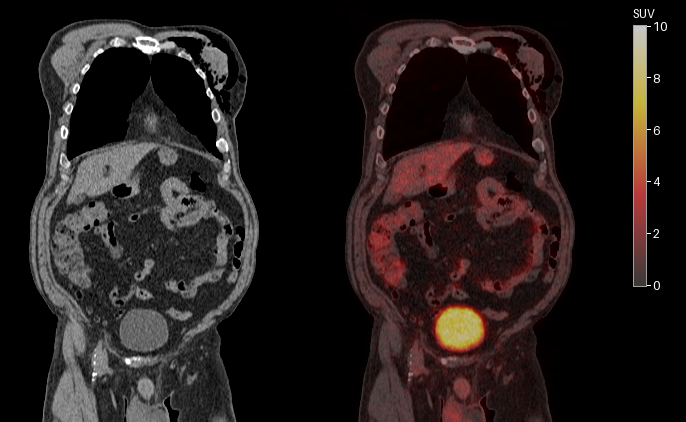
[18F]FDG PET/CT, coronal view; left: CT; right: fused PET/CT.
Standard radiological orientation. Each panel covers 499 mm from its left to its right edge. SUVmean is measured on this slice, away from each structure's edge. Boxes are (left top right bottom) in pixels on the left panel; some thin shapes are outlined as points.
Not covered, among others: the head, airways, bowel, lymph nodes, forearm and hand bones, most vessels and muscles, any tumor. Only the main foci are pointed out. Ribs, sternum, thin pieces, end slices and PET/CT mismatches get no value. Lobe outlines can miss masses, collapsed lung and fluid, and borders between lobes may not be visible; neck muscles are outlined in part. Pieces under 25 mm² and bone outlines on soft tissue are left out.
The plane lies in the front part of the trunk.
[{"structure": "bladder", "location": "(119 311 167 352)", "uptake": "SUV up to 8.9 here"}, {"structure": "gallbladder", "location": "(72 193 84 203)", "uptake": "mean SUV 1.1, below the liver"}, {"structure": "liver", "location": "(66 143 160 203)", "uptake": "mean SUV 1.9"}, {"structure": "middle lobe of the right lung", "location": "(68 105 129 158)", "uptake": "mean SUV 0.2, well below the liver"}, {"structure": "upper lobe of the left lung", "location": "(152 54 220 157)", "uptake": "mean SUV 0.2, well below the liver"}, {"structure": "upper lobe of the right lung", "location": "(77 49 149 106)", "uptake": "mean SUV 0.3, well below the liver"}, {"structure": "stomach with its contents", "location": "(112 173 139 196) and (157 146 176 164)", "uptake": "mean SUV 1.6, below the liver"}, {"structure": "right ventricle", "location": "(144 114 159 132)"}, {"structure": "right external iliac or femoral artery", "location": "(92 341 101 368)"}, {"structure": "right femoral vein", "location": "(99 349 107 368)", "uptake": "mean SUV 1.2, below the liver"}, {"structure": "right iliopsoas muscle", "location": "(74 328 85 352)"}, {"structure": "right pubic bone near the pubic tubercle", "location": "(126 358 129 363)"}, {"structure": "sternum", "location": "(136 38 159 52)"}, {"structure": "right ribs", "location": "(94 49 103 57) and (82 66 89 74) and (73 84 79 93) and (65 105 72 113) and (61 128 67 138) and (60 154 65 162)"}, {"structure": "left ribs", "location": "(178 51 190 59) and (196 69 204 78) and (206 88 212 98) and (212 111 218 121) and (218 137 227 149)"}]